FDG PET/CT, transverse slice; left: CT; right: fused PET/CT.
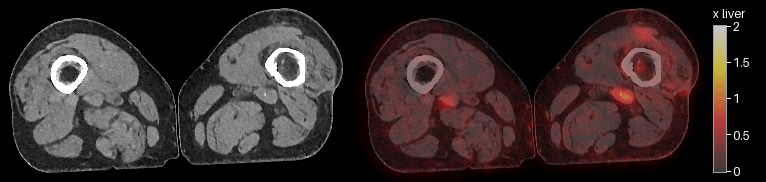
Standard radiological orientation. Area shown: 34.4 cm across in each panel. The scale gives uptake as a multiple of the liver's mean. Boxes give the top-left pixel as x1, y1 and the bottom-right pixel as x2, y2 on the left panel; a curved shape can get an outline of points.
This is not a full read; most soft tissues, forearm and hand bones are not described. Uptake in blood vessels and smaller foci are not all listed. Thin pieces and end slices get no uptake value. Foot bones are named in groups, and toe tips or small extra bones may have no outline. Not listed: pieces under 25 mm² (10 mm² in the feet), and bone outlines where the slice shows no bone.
Thighs.
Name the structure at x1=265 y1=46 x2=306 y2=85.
Left femur, mean uptake 0.2 times the liver's.
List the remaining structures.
Right femur: x1=50 y1=54 x2=88 y2=93; mean uptake 0.1 times the liver's